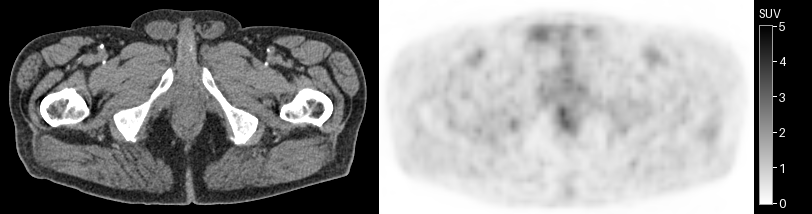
[18F]FDG PET/CT, axial slice; left: CT; right: PET, darker meaning more uptake.
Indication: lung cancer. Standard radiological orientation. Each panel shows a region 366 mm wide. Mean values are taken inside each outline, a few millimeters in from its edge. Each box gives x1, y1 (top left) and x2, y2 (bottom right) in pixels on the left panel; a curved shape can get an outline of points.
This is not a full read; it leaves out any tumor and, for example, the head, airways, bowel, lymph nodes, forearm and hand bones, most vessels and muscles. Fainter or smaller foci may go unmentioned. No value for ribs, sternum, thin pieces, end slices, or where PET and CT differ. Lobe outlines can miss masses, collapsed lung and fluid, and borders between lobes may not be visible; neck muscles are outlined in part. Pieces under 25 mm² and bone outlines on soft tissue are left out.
Pelvic level.
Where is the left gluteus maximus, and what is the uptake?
At x1=207 y1=138 x2=329 y2=189; SUVmean 0.8.
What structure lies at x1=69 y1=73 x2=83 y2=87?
Right iliopsoas.
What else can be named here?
Right femur: x1=40 y1=88 x2=88 y2=126; SUVmean 0.9
Right gluteus maximus: x1=36 y1=138 x2=169 y2=190; SUVmean 0.8
Left inferior pubic (ischiopubic) ramus and ischium: outline 203,68 211,74 215,87 232,107 257,119 254,132 245,143 232,140 229,119 201,80; SUVmean 1.3
Right inferior pubic (ischiopubic) ramus and ischium: outline 169,68 171,83 146,111 135,140 127,140 113,116 148,101; SUVmean 1.4
Left femur: x1=281 y1=88 x2=332 y2=127; SUVmean 0.9